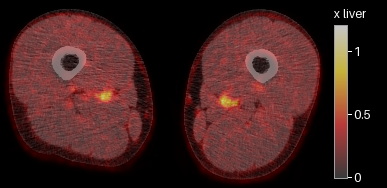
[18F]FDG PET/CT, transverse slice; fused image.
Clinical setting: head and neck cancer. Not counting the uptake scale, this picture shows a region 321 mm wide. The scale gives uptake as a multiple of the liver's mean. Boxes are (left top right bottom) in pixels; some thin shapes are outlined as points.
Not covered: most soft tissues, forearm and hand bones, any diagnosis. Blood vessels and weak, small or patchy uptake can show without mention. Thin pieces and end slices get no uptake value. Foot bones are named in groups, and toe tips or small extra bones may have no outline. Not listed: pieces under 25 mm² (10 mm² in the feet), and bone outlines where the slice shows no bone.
Thigh level.
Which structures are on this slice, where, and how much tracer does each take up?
Structures:
Left femur: (245 48 277 83); mean uptake 0.1 times the liver's
Right femur: (51 46 85 80); mean uptake 0.1 times the liver's